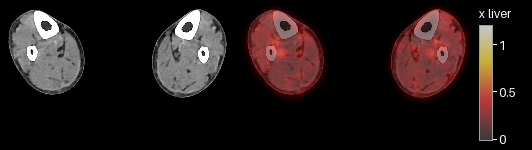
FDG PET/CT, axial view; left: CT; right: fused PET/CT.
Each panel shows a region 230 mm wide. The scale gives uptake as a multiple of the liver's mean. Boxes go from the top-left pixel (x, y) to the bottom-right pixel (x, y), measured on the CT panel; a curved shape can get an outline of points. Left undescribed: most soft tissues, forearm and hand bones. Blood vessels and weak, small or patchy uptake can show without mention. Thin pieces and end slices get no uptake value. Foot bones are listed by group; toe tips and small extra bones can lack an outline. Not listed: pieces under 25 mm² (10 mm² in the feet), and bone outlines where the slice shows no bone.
The slice passes through the lower legs.
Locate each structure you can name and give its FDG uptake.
Left fibula at (198, 47) to (209, 62). The right fibula is at (26, 45) to (37, 61). The left tibia is at (175, 8) to (200, 39), about 0.1 x liver. Right tibia (34, 10) to (59, 38): about 0.1 x liver.